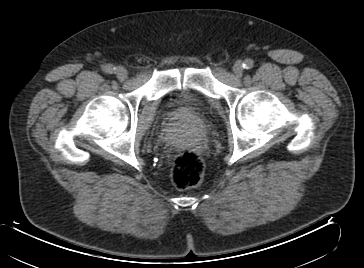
CT, axial slice, soft-tissue window.
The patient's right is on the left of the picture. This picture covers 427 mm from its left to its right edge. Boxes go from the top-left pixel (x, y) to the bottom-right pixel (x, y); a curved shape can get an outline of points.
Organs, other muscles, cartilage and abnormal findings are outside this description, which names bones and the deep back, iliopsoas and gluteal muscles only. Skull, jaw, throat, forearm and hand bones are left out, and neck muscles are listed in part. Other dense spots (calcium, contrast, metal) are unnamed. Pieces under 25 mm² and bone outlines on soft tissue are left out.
Pelvis.
On this slice:
Left hip bone: outline (188, 68) (208, 68) (219, 82) (244, 90) (244, 94) (236, 102) (234, 116) (238, 116) (245, 127) (268, 131) (271, 137) (261, 146) (230, 163) (234, 138) (228, 105) (222, 99) (195, 88) (185, 87) (183, 79)
Right hip bone: outline (169, 70) (177, 70) (179, 85) (155, 99) (145, 101) (137, 109) (133, 136) (136, 167) (102, 148) (97, 140) (115, 136) (130, 124) (130, 109) (119, 95) (130, 93) (146, 84) (154, 71)
Sacrum: (170, 195) to (207, 208)
Left femur: (238, 90) to (311, 150)
Right femur: (56, 95) to (127, 161)
Left gluteus maximus: (202, 158) to (317, 232)
Right gluteus maximus: (58, 170) to (163, 236)
Right gluteus medius: (35, 126) to (61, 160)
Left iliopsoas: (252, 64) to (283, 92)
Right iliopsoas: (76, 72) to (107, 92)